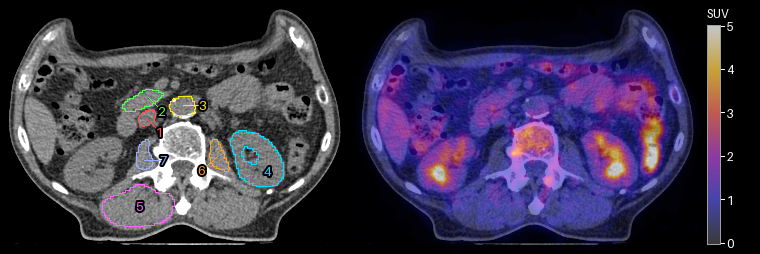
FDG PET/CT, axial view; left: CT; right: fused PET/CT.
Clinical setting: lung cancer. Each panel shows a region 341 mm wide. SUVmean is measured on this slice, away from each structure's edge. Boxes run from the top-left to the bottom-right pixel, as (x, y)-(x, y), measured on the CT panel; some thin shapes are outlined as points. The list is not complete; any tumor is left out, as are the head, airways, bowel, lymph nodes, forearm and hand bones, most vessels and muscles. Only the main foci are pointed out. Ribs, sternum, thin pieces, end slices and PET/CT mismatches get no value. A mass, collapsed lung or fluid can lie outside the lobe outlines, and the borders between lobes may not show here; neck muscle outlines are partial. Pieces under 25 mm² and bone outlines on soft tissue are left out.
The slice passes through the abdomen.
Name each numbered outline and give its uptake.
1: IVC, mean SUV 1.4
2: pancreas, mean SUV 1.6
3: aorta, mean SUV 1.2
4: left kidney, mean SUV 2.9
5: right paraspinal muscles, mean SUV 1.0
6: left psoas muscle, mean SUV 0.9
7: right psoas muscle, mean SUV 0.6
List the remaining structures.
Right kidney: (64, 136)-(121, 191); mean SUV 2.7
Liver: (24, 96)-(57, 163); mean SUV 1.8
Left paraspinal muscles: (192, 184)-(255, 226); mean SUV 0.9
Vertebrae (parts of two levels): outline (178, 122) (189, 122) (200, 129) (204, 165) (228, 178) (215, 175) (209, 179) (208, 185) (199, 188) (198, 178) (192, 172) (195, 164) (188, 158) (178, 158) (169, 164) (172, 171) (161, 184) (163, 189) (156, 188) (149, 175) (133, 178) (139, 173) (151, 172) (159, 165) (155, 149) (159, 146) (161, 130) and (190, 176)-(197, 185) and (165, 178)-(174, 186) and (176, 198)-(189, 212); mean SUV 2.4
Right ribs: (19, 75)-(29, 88) and (18, 127)-(27, 149) and (53, 182)-(66, 192)
Left ribs: (316, 86)-(328, 101) and (322, 133)-(329, 149) and (289, 179)-(303, 189)
On PET there is increased uptake at (254, 151)-(270, 176), in or next to the left kidney (peak above the display maximum of SUV 5). Increased uptake in or close to the right kidney lies at (79, 166)-(91, 181); peak above the display maximum of SUV 5.
There is also increased uptake at (292, 122)-(306, 168) (peak above the display maximum of SUV 5).